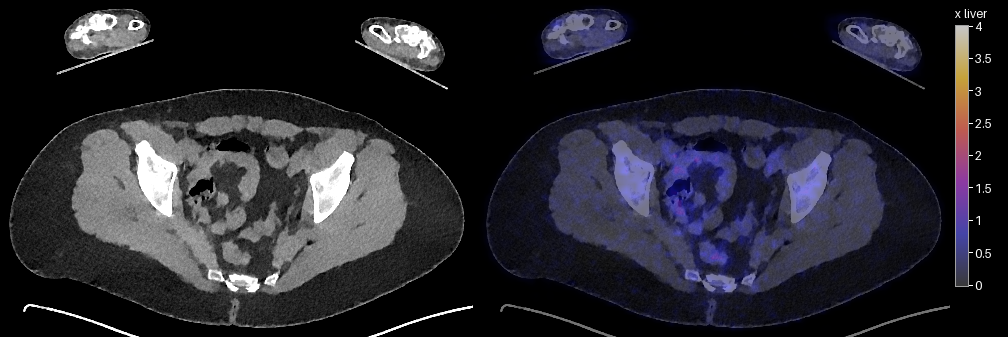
PET/CT with FDG, transverse slice; left: CT; right: fused PET/CT.
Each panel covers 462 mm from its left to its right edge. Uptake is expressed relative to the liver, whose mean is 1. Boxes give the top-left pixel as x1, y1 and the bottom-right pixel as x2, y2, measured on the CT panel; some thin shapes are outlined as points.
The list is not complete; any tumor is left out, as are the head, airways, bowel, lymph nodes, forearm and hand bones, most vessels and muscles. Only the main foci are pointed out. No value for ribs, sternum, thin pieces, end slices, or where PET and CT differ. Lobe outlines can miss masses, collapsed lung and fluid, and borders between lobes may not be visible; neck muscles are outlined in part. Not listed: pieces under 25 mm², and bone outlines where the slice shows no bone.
Pelvic level.
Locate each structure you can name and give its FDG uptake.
Left external iliac artery: x1=298 y1=146 x2=306 y2=154. The right external iliac artery is at x1=179 y1=138 x2=189 y2=146. Left external iliac vein at x1=290 y1=152 x2=303 y2=173. The right external iliac vein is at x1=184 y1=144 x2=198 y2=162. The left gluteus maximus is at outline 399,204 402,209 400,220 394,234 385,243 335,263 294,288 281,285 281,278 313,244 352,232 388,214, about 0.2 x liver. Right gluteus maximus, outline 79,201 168,234 188,249 208,285 196,285 149,254 99,236 82,222, about 0.2 x liver. Left gluteus medius, x1=336 y1=150 x2=400 y2=229, about 0.2 x liver. Right gluteus medius, x1=79 y1=146 x2=128 y2=211, about 0.2 x liver. Left gluteus minimus, outline 364,150 369,152 369,157 362,191 345,213 339,214 355,177 356,158, about 0.2 x liver. The right gluteus minimus is at outline 115,144 124,147 129,169 148,203 146,205 136,200 116,176 112,165, about 0.2 x liver. Left iliopsoas muscle x1=304 y1=130 x2=354 y2=169: about 0.2 x liver. The right iliopsoas muscle is at x1=130 y1=123 x2=181 y2=160, about 0.3 x liver. Left iliac bone, x1=310 y1=151 x2=353 y2=222, about 0.6 x liver. Right iliac bone and acetabulum, x1=136 y1=140 x2=176 y2=216, about 0.5 x liver. The sacrum is at x1=208 y1=269 x2=259 y2=291 and x1=265 y1=274 x2=278 y2=284, about 0.5 x liver.